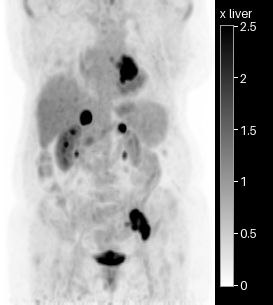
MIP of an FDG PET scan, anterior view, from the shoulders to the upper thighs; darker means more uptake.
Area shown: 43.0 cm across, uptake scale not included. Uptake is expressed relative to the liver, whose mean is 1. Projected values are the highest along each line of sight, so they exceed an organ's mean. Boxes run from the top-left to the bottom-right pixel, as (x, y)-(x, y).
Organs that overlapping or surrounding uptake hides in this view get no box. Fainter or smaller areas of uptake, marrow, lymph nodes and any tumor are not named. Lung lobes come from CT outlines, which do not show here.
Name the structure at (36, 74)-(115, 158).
Liver, projected value about 1.1 x the liver's mean.
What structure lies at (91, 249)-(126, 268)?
Urinary bladder, peak above 2.5 times the liver's mean, the top of the scale.
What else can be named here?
Left kidney: (117, 122)-(144, 170); peak above 2.5 times the liver's mean, the top of the scale
Spleen: (117, 97)-(166, 150); projected value about 0.9 x the liver's mean
Right kidney: (50, 119)-(84, 175); peak above 2.5 times the liver's mean, the top of the scale
Increased uptake over the left hip bone covers (128, 209)-(150, 240) (peak above 2.5 times the liver's mean, the top of the scale). An area of increased uptake lies in the left lung field, in or next to the left lower lobe, covering (114, 54)-(138, 85); peak above 2.5 times the liver's mean, the top of the scale.
Further areas of uptake project over the abdomen or pelvis at (79, 109)-(92, 125); peak above 2.5 times the liver's mean, the top of the scale.